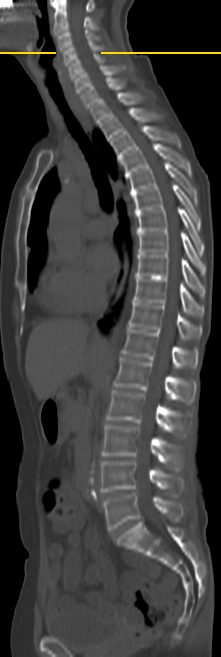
The yellow line on this side view shows where the following axial slice lies.
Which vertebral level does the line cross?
Level: C4.
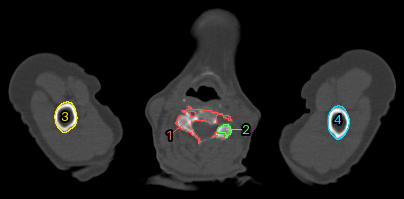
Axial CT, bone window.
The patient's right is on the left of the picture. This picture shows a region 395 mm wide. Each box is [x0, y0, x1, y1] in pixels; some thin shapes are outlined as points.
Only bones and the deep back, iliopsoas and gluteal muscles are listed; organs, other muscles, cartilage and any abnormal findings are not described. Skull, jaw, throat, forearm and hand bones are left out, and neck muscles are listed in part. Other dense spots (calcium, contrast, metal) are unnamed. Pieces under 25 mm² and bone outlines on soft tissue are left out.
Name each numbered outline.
1: C4 vertebra
2: C5 vertebra
3: right humerus
4: left humerus